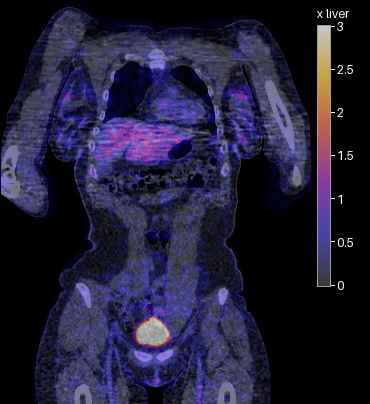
PET/CT with FDG, coronal slice; fused image.
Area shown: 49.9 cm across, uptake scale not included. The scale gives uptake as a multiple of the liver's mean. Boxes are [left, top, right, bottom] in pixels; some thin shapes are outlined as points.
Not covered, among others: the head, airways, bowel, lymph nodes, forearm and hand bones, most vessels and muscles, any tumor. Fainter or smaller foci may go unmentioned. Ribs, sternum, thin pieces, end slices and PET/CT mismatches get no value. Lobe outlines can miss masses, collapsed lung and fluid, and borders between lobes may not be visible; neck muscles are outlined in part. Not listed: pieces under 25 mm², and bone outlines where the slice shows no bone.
The plane lies in the front part of the trunk.
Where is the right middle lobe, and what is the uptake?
At [104, 81, 148, 122]; mean uptake 0.2 times the liver's.
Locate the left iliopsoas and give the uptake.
At [202, 299, 217, 346]; mean uptake 0.3 times the liver's.
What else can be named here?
Left humerus: outline 266,79 270,79 273,83 290,120 293,135 292,151 272,110 264,84 and [292, 165, 300, 185]; mean uptake 0.3 times the liver's
Sternum: [147, 48, 165, 68]
Myocardium: [190, 101, 204, 118]
Right upper lobe: [114, 63, 151, 84]; mean uptake 0.2 times the liver's
Left ilium: [218, 287, 227, 303]
Right femur: [74, 384, 90, 403]; mean uptake 0.2 times the liver's
Right gluteus minimus: [77, 296, 85, 321]
Right iliopsoas: [91, 303, 107, 353]; mean uptake 0.3 times the liver's
Right ventricle: [152, 86, 195, 123]; mean uptake 0.6 times the liver's
Left upper lobe: outline 175,69 192,70 196,78 205,86 210,106 195,91 174,77 173,72 and [207, 110, 215, 135]; mean uptake 0.1 times the liver's
Right gluteus medius: [58, 302, 76, 339]; mean uptake 0.2 times the liver's
Right ribs: [124, 54, 128, 58] and [110, 72, 114, 80] and [103, 91, 107, 100] and [99, 111, 104, 119] and [93, 127, 97, 134] and [88, 141, 93, 148] and [90, 164, 95, 176]
Stomach: [161, 141, 193, 161]; mean uptake 0.3 times the liver's
Right external iliac or femoral artery: [110, 337, 112, 343]
Liver: [94, 120, 193, 172]; here 1.0 times the whole liver's mean
Left ribs: [195, 69, 201, 77] and [207, 86, 212, 94] and [214, 105, 217, 115] and [218, 124, 222, 134] and [221, 142, 226, 151] and [221, 162, 228, 175]
Left femur: [218, 381, 235, 403]; mean uptake 0.2 times the liver's
Right pubic bone near the pubic tubercle: [133, 350, 151, 362]
Left pubic bone near the pubic tubercle: [155, 350, 172, 361]
Right ilium: [76, 283, 90, 308]; mean uptake 0.7 times the liver's
Gallbladder: [97, 165, 111, 176]; mean uptake 0.4 times the liver's
Right humerus: [2, 145, 17, 183]; mean uptake 0.2 times the liver's
Left gluteus medius: [233, 316, 237, 322]
Further areas of uptake in the abdomen or pelvis: [136, 318, 168, 346]; peak above 3 times the liver's mean, the top of the scale.